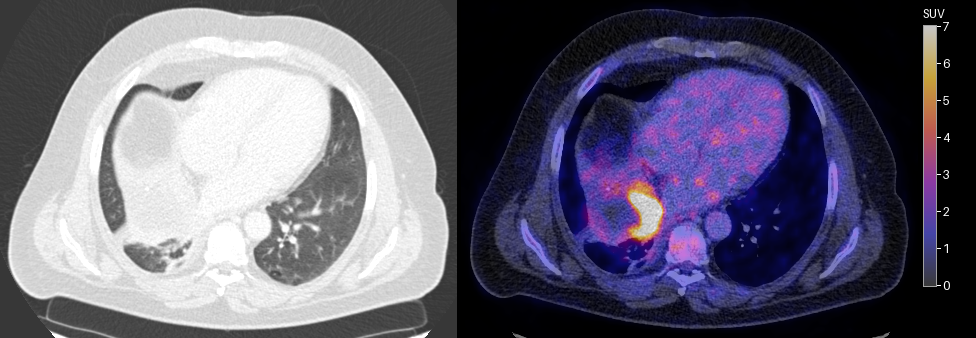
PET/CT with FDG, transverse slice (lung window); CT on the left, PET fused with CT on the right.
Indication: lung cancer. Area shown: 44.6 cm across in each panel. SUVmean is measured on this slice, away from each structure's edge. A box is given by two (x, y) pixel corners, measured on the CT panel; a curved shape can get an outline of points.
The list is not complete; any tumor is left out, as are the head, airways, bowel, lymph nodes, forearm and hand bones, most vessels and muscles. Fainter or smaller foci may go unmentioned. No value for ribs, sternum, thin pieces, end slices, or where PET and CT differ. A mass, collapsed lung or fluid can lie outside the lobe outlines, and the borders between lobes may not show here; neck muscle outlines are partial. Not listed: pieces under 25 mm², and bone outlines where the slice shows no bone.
The slice passes through the chest.
The left lower lobe is at (253, 171)-(366, 285), SUVmean about 0.7. The right lower lobe is at outline (124, 245) (129, 252) (141, 255) (150, 254) (154, 261) (164, 267) (163, 271) (150, 271) (140, 267) (124, 252). Right middle lobe outline (192, 82) (201, 82) (200, 87) (184, 101) (144, 92) (134, 97) (121, 117) (112, 136) (115, 174) (111, 182) (123, 196) (121, 202) (126, 225) (110, 228) (99, 196) (99, 168) (105, 134) (119, 103) (133, 86) (141, 83) (171, 89): SUVmean about 0.8. Left upper lobe (299, 86)-(366, 184): SUVmean about 0.6. Right upper lobe: (111, 226)-(127, 233). The myocardium is at outline (295, 77) (309, 77) (323, 88) (329, 103) (328, 127) (318, 152) (303, 172) (291, 182) (278, 185) (275, 180) (292, 167) (315, 133) (319, 118) (315, 89) (311, 85) (298, 84) (287, 90) (278, 100) (271, 118) (249, 140) (244, 153) (239, 136) (265, 97), SUVmean about 1.8. Left atrium (205, 157)-(274, 207): SUVmean about 1.8. The right atrium is at (176, 116)-(237, 173), SUVmean about 1.9. The left ventricle is at (245, 85)-(318, 179), SUVmean about 2.0. Right ventricle, (196, 68)-(294, 138), SUVmean about 1.9. Aorta, (244, 211)-(271, 239), SUVmean about 1.6. The left deep back muscles are at (227, 283)-(272, 304), SUVmean about 1.1. Right deep back muscles (168, 279)-(215, 299): SUVmean about 0.8. The left scapula is at outline (394, 229) (396, 229) (397, 234) (393, 247) (368, 273) (360, 276) (376, 254) (386, 246). Right scapula at outline (61, 221) (64, 221) (68, 233) (78, 244) (85, 259) (98, 273) (89, 269) (64, 242) (60, 229). Sternum: (234, 45)-(254, 56). Vertebrae (parts of two levels), (206, 227)-(244, 266) and (206, 271)-(242, 286) and (217, 288)-(222, 295), SUVmean about 2.4. Right ribs: (116, 68)-(138, 98) and (90, 128)-(101, 173). The left ribs are at (347, 88)-(363, 125) and (365, 163)-(375, 208).
Increased uptake in the chest, right of the midline covers (166, 181)-(202, 241) (peak over SUV 7, where the scale ends).